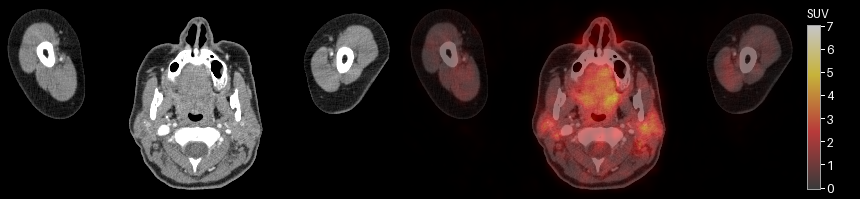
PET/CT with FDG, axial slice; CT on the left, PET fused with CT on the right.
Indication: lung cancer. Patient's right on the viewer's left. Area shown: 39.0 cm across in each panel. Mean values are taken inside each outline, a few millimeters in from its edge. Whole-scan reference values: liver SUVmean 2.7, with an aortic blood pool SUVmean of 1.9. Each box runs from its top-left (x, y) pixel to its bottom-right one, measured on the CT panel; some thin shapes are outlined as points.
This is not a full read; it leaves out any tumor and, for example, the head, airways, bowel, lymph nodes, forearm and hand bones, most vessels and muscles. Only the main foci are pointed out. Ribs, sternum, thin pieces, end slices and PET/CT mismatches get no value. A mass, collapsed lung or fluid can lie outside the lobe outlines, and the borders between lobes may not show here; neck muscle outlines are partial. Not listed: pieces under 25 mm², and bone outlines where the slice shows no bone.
Level of the upper cervical spine.
[{"structure": "left humerus", "location": "(336, 46) to (353, 73)", "uptake": "SUVmean about 0.4"}, {"structure": "right humerus", "location": "(37, 41) to (54, 67)", "uptake": "SUVmean about 0.4"}, {"structure": "cervical vertebra", "location": "(176, 128) to (216, 144) and (190, 159) to (198, 170)"}]
A focus of increased uptake lies at the level of the upper neck, near the midline, in front of the spine, at (202, 93) to (214, 105); peak SUV 4.7 in this picture.